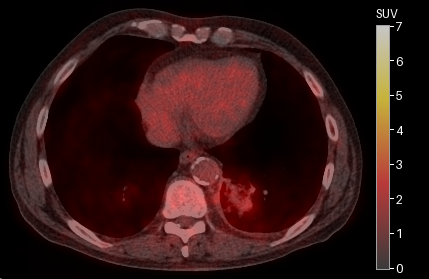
[18F]FDG PET/CT, transverse slice; PET fused with CT.
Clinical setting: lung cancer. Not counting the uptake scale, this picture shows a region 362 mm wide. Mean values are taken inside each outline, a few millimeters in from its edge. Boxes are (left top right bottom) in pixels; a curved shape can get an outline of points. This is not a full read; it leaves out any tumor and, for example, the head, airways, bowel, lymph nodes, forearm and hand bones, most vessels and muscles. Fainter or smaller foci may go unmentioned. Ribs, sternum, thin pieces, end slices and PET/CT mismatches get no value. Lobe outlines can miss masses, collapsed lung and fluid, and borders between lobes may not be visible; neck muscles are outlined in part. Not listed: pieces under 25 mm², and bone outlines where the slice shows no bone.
The slice passes through the chest.
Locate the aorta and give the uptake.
At (191 157 221 183); SUVmean 1.4.
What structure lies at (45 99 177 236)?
Right lower lobe, SUVmean 0.6.
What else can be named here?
Left deep back muscles: (191 236 241 256); SUVmean 0.8
Left ventricle: (198 64 254 130); SUVmean 1.6
Left ribs: (305 73 322 96) and (326 116 336 139) and (323 164 333 189) and outline 308,216 311,216 310,223 301,232 291,236 288,240 271,246 272,242 279,241 284,237 289,228
Inferior vena cava: (146 128 177 147)
Vertebrae (parts of two levels): (163 180 205 218) and (165 224 204 241) and (182 245 187 256); SUVmean 1.9
Right middle lobe: (48 36 173 119); SUVmean 0.4
Left lower lobe: (211 114 327 232) and (220 184 229 207); SUVmean 0.5
Myocardium: outline 237,56 248,57 256,64 261,73 261,93 241,129 224,139 206,138 189,126 186,111 206,79 229,57; SUVmean 1.3
Left upper lobe: (255 53 319 121); SUVmean 0.3
Sternum: (174 27 203 42)
Right atrium: (137 90 181 136); SUVmean 1.7
Right deep back muscles: (134 236 181 258); SUVmean 1.0
Right ventricle: (151 57 228 113); SUVmean 1.5
Right ribs: (54 60 76 83) and (37 108 47 135) and (40 160 51 186) and outline 69,221 77,222 81,227 93,233 100,241 111,244 111,246 101,247 86,240 72,229